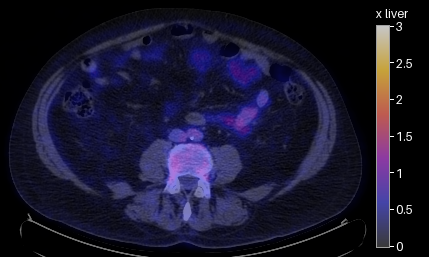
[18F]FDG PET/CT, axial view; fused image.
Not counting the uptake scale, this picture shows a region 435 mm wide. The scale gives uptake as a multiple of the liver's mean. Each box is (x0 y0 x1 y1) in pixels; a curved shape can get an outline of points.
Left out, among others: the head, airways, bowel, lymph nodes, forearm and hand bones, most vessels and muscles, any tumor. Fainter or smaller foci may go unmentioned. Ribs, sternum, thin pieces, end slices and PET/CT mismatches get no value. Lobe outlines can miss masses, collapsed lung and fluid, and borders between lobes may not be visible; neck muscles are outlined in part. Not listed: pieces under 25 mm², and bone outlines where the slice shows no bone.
The slice passes through the abdomen.
[{"structure": "aorta", "location": "(190 129 201 140)"}, {"structure": "inferior vena cava", "location": "(169 128 186 141)"}, {"structure": "left deep back muscles", "location": "(194 196 244 229)", "uptake": "mean uptake 0.3 times the liver's"}, {"structure": "right deep back muscles", "location": "(128 193 180 228)", "uptake": "mean uptake 0.3 times the liver's"}, {"structure": "left psoas", "location": "(214 146 238 182)", "uptake": "mean uptake 0.3 times the liver's"}, {"structure": "right psoas", "location": "(142 141 168 180)", "uptake": "mean uptake 0.3 times the liver's"}, {"structure": "vertebrae (parts of two levels)", "location": "(164 144 212 197) and (170 186 179 193) and (194 188 203 196) and (183 203 190 219)"}]